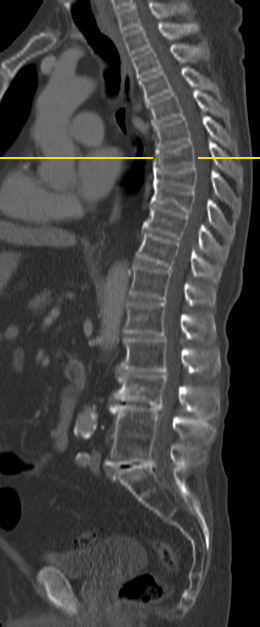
The yellow line on this side view shows where the following axial slice lies.
The line runs through the body of T7.
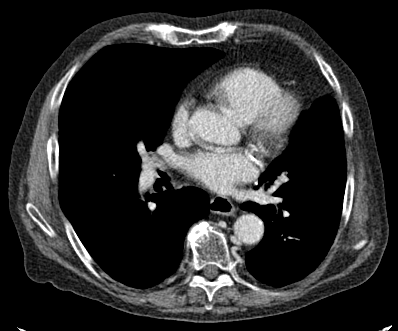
Transverse CT slice, soft-tissue window.
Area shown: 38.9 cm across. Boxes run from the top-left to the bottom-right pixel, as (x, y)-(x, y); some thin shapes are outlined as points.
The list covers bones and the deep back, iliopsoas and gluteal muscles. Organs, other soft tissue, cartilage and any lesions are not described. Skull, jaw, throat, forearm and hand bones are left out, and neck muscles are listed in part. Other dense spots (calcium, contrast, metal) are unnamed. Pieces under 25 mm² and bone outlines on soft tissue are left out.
The T7 vertebra is at (191, 223)-(230, 268) and outline (194, 278) (201, 278) (205, 282) (218, 282) (230, 278) (233, 284) (217, 288) (209, 299) (204, 288) (199, 285) (189, 285). The left 5th rib is at (317, 57)-(339, 91). The left 6th rib is at (343, 103)-(352, 136). The left 7th rib is at (342, 178)-(353, 225). Left 8th rib at (231, 269)-(243, 282). The right 5th rib is at (51, 68)-(74, 108). The right 6th rib is at (48, 137)-(58, 177). Right 7th rib at outline (66, 223) (71, 226) (78, 237) (90, 257) (91, 267) (99, 277) (86, 267) (75, 251) (66, 231). Sternum at (169, 25)-(224, 43). The right scapula is at (27, 204)-(53, 234). Left deep back muscles: (217, 288)-(259, 305). Right deep back muscles: (166, 289)-(204, 305).